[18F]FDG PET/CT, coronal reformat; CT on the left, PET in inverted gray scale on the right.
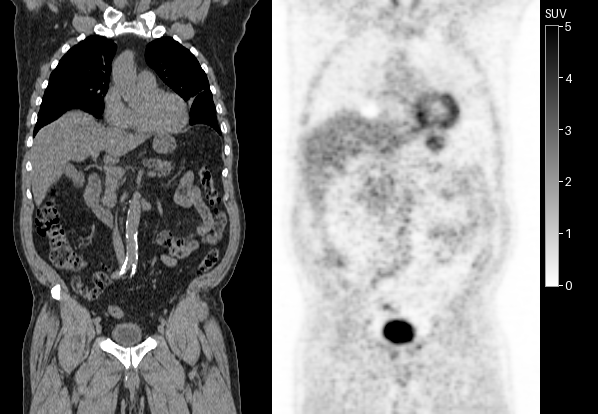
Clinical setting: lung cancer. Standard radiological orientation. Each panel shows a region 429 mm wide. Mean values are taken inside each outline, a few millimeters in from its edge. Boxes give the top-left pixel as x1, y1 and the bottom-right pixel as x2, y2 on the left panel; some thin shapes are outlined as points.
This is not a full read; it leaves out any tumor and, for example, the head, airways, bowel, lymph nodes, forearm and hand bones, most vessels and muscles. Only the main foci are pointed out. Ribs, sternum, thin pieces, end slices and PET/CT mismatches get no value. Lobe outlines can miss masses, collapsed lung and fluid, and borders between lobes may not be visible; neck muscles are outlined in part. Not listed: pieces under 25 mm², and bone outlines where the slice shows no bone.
The plane lies in the middle of the trunk.
Bladder, x1=112 y1=322 x2=140 y2=346, peak above the display maximum of SUV 5. Gallbladder at x1=64 y1=165 x2=74 y2=175. The liver is at x1=30 y1=111 x2=149 y2=205, mean SUV 2.0. Lower lobe of the left lung x1=190 y1=92 x2=220 y2=134: mean SUV 0.4. Lower lobe of the right lung, x1=33 y1=77 x2=90 y2=136, mean SUV 0.4. The middle lobe of the right lung is at x1=56 y1=75 x2=106 y2=117, mean SUV 0.5. Upper lobe of the left lung, x1=145 y1=37 x2=210 y2=102, mean SUV 0.5. Upper lobe of the right lung x1=50 y1=36 x2=114 y2=83: mean SUV 0.4. Pancreas, x1=101 y1=174 x2=119 y2=205 and x1=142 y1=159 x2=172 y2=175, mean SUV 1.5. Stomach with its contents x1=152 y1=135 x2=175 y2=154: mean SUV 2.7. Heart muscle, x1=140 y1=90 x2=188 y2=132, mean SUV 2.9. Right atrium, x1=103 y1=86 x2=134 y2=128, mean SUV 1.2. Left ventricle, x1=153 y1=97 x2=182 y2=128, mean SUV 2.4. The right ventricle is at x1=126 y1=105 x2=149 y2=132, mean SUV 1.8. Aorta, x1=112 y1=51 x2=136 y2=102 and x1=126 y1=195 x2=139 y2=259, mean SUV 1.4. Left common iliac artery: x1=131 y1=260 x2=136 y2=276. Left external iliac or femoral artery at x1=161 y1=318 x2=166 y2=325. Right common iliac artery x1=111 y1=260 x2=131 y2=278: mean SUV 1.8. Right external iliac or femoral artery at x1=94 y1=317 x2=100 y2=323. Left external iliac or femoral vein at x1=157 y1=324 x2=163 y2=332. The right external iliac or femoral vein is at x1=96 y1=324 x2=100 y2=332. IVC: x1=112 y1=229 x2=123 y2=261. Portal or splenic vein: x1=103 y1=165 x2=123 y2=175 and x1=91 y1=152 x2=98 y2=164 and x1=148 y1=172 x2=155 y2=175. Right ventricular outflow tract where it becomes the main pulmonary artery, x1=137 y1=71 x2=157 y2=96, mean SUV 1.2. Left iliopsoas muscle, x1=167 y1=290 x2=199 y2=364, mean SUV 1.0. Right iliopsoas muscle, x1=61 y1=296 x2=93 y2=338 and x1=59 y1=352 x2=78 y2=372, mean SUV 1.0. Left pubis, x1=131 y1=337 x2=155 y2=366, mean SUV 1.5. Right pubis x1=100 y1=339 x2=129 y2=368: mean SUV 1.7. Right iliac bone: x1=51 y1=285 x2=59 y2=299. Left clavicle x1=141 y1=11 x2=154 y2=29: mean SUV 1.1. Right clavicle, x1=104 y1=6 x2=120 y2=25, mean SUV 1.4. The right ribs are at x1=94 y1=24 x2=103 y2=35 and x1=77 y1=34 x2=84 y2=40 and x1=62 y1=45 x2=67 y2=51 and x1=51 y1=60 x2=56 y2=68 and x1=42 y1=81 x2=47 y2=87 and x1=36 y1=97 x2=41 y2=104 and x1=31 y1=112 x2=36 y2=123 and x1=27 y1=137 x2=31 y2=145 and x1=26 y1=161 x2=30 y2=169 and x1=26 y1=189 x2=30 y2=198. Left ribs at x1=156 y1=26 x2=163 y2=36 and x1=174 y1=36 x2=180 y2=42 and x1=190 y1=47 x2=196 y2=55 and x1=201 y1=64 x2=207 y2=72 and x1=209 y1=86 x2=214 y2=93 and x1=216 y1=105 x2=221 y2=113 and x1=221 y1=124 x2=225 y2=132 and x1=225 y1=146 x2=229 y2=154 and x1=223 y1=169 x2=227 y2=175.